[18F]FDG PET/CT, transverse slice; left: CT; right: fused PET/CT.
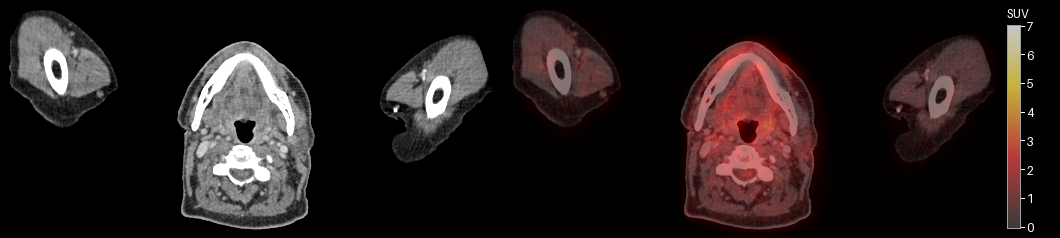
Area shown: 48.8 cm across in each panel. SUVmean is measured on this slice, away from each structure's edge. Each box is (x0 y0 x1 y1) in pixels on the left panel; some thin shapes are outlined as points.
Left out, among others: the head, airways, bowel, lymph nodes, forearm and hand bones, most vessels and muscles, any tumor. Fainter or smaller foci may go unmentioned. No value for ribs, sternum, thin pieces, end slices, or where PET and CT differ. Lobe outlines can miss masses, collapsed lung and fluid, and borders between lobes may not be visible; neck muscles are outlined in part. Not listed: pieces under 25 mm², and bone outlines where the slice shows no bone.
Level of the upper cervical spine.
Left humerus, (426 75 450 117), mean SUV 0.5. Right humerus, (44 48 67 94), mean SUV 0.4. Cervical vertebrae (parts of two levels): (233 145 251 155) and outline 231,151 239,163 248,161 254,153 259,160 257,164 267,169 268,177 264,180 257,178 252,167 229,167 228,174 243,183 237,184 227,175 214,172 217,164 226,163.